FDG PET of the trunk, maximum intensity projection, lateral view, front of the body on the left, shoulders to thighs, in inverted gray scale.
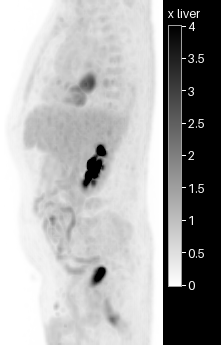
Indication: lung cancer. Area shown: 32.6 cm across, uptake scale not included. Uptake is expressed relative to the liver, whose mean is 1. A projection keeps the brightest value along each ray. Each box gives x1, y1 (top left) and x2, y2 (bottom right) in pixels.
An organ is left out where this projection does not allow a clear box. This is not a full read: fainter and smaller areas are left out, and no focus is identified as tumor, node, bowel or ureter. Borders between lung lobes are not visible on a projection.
| Structure | Location | Uptake |
|---|---|---|
| heart | x1=38 y1=72 x2=99 y2=114 | up to 2.0 x liver |
| liver | x1=22 y1=104 x2=126 y2=178 | around 1.1 on the scale as projected |
| bladder | x1=72 y1=264 x2=107 y2=298 | peak above the display maximum of 4 x liver |
| kidney region | x1=75 y1=132 x2=115 y2=198 | peak above the display maximum of 4 x liver |
There is a focus of increased uptake at the level of the chest (up to 2.9 x liver), at x1=78 y1=72 x2=97 y2=93.
Further areas of uptake project over the abdomen or pelvis at x1=109 y1=317 x2=115 y2=323; up to 2.3 x liver.